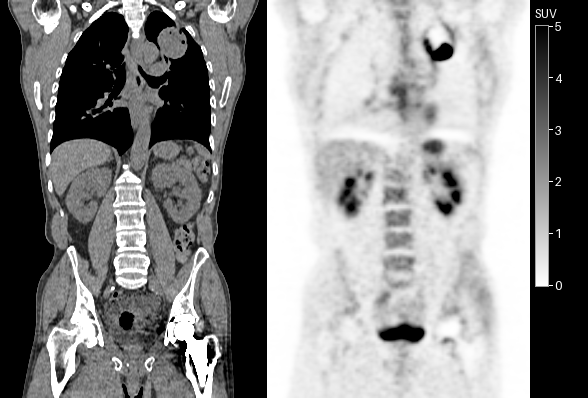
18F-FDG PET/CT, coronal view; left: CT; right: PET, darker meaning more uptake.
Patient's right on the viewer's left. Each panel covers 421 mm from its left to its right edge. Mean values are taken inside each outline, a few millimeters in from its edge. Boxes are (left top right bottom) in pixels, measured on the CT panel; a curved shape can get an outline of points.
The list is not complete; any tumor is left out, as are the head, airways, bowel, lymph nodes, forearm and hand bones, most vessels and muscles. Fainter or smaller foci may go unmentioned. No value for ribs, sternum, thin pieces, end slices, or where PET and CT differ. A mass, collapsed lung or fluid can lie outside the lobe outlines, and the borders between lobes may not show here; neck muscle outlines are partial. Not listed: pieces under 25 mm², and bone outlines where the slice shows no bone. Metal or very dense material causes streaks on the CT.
The plane lies in the middle of the trunk.
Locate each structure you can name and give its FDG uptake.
[{"structure": "right adrenal gland", "location": "(107 154 112 160)"}, {"structure": "urinary bladder", "location": "(110 325 153 343)", "uptake": "peak above SUV 5, the top of the scale"}, {"structure": "left kidney", "location": "(151 163 200 222)", "uptake": "SUVmean 2.9"}, {"structure": "right kidney", "location": "(66 167 110 222)", "uptake": "SUVmean 2.9"}, {"structure": "liver", "location": "(51 139 110 196)", "uptake": "SUVmean 1.4"}, {"structure": "left lower lobe", "location": "(148 92 210 149)", "uptake": "SUVmean 0.5"}, {"structure": "right lower lobe", "location": "(50 83 131 153)", "uptake": "SUVmean 0.5"}, {"structure": "left upper lobe", "location": "(160 32 208 100) and (145 11 174 42)", "uptake": "SUVmean 0.4"}, {"structure": "right upper lobe", "location": "(56 13 127 102)", "uptake": "SUVmean 0.4"}, {"structure": "pancreas", "location": "(182 160 190 166)"}, {"structure": "spleen", "location": "(195 145 208 157)"}, {"structure": "stomach", "location": "(152 141 178 159)", "uptake": "SUVmean 3.2"}, {"structure": "left atrium", "location": "(134 99 140 104)"}, {"structure": "aorta", "location": "(130 109 149 168) and (142 43 157 63)", "uptake": "SUVmean 0.9"}, {"structure": "left iliac vein", "location": "(148 274 161 296)", "uptake": "SUVmean 0.8"}, {"structure": "pulmonary artery", "location": "(150 64 163 76)", "uptake": "SUVmean 1.0"}, {"structure": "left gluteus medius", "location": "(201 261 222 328)", "uptake": "SUVmean 1.4"}, {"structure": "right gluteus medius", "location": "(40 253 67 329)", "uptake": "SUVmean 0.6"}, {"structure": "left gluteus minimus", "location": "(193 276 205 326)", "uptake": "SUVmean 0.7"}, {"structure": "right gluteus minimus", "location": "(56 280 75 324)", "uptake": "SUVmean 0.8"}, {"structure": "left iliopsoas", "location": "outline 146,190 149,191 166,227 173,259 173,275 178,274 185,263 192,261 191,271 180,292 174,297 169,297 165,294 164,285 160,281 154,264 150,242 148,241 148,222 146,221 148,203 144,198", "uptake": "SUVmean 0.6"}, {"structure": "right iliopsoas", "location": "(77 190 112 292)", "uptake": "SUVmean 0.5"}, {"structure": "left hip bone", "location": "outline 198,248 204,248 208,256 196,270 194,284 192,285 192,307 197,320 192,324 187,322 176,324 175,328 171,330 172,341 164,344 164,334 167,331 167,323 173,302 189,279", "uptake": "SUVmean 1.2"}, {"structure": "left inferior pubic (ischiopubic) ramus", "location": "(145 357 153 371)"}, {"structure": "right ilium and acetabulum", "location": "outline 68,246 72,246 74,250 77,273 92,298 94,313 102,336 102,344 90,344 89,342 94,337 92,330 82,322 75,324 71,320 75,309 77,287 73,267 67,252", "uptake": "SUVmean 1.1"}, {"structure": "right inferior pubic (ischiopubic) ramus", "location": "(112 357 121 371)"}, {"structure": "sacrum", "location": "(117 278 145 288)", "uptake": "SUVmean 1.9"}, {"structure": "left clavicle", "location": "(175 0 184 10)"}, {"structure": "right clavicle", "location": "(82 2 90 10)"}, {"structure": "left femur", "location": "(174 321 219 397)", "uptake": "SUVmean 0.4"}, {"structure": "right femur", "location": "(46 321 94 397)", "uptake": "SUVmean 0.5"}, {"structure": "left humerus", "location": "(207 0 235 23)", "uptake": "SUVmean 0.3"}, {"structure": "right humerus", "location": "(32 0 60 25)", "uptake": "SUVmean 0.3"}, {"structure": "left scapula", "location": "(220 77 230 106)", "uptake": "SUVmean 1.1"}, {"structure": "right scapula", "location": "(34 81 40 108) and (44 23 57 33) and (71 6 74 10)"}, {"structure": "vertebrae (parts of 8 levels)", "location": "(121 0 141 10) and (125 9 143 23) and (129 23 141 35) and (117 171 139 181) and (113 186 144 206) and (115 208 145 228) and (117 231 145 251) and (113 253 149 273)", "uptake": "SUVmean 2.3"}, {"structure": "right ribs", "location": "outline 107,2 116,3 112,7 108,7 105,10 103,10 95,20 89,22 91,17 104,8 and (73 32 81 42) and (61 54 66 63) and (56 69 61 78) and (52 83 58 93) and (50 98 55 108) and (50 113 53 123) and (48 130 51 142) and (46 152 49 164) and (48 180 51 190) and (60 210 62 215)"}, {"structure": "left ribs", "location": "(146 0 153 3) and (162 8 174 20) and (186 26 194 37) and (201 47 206 55) and (207 62 211 72) and (209 81 213 89) and (211 98 214 108) and (211 115 214 125) and (209 137 213 149) and (214 163 216 174) and (207 191 213 202)"}]
On PET there is increased uptake at (170 201 184 213), (176 171 189 187) and (184 190 192 202), in or next to the left kidney (brightest of these: peak above SUV 5, the top of the scale). Increased uptake in or close to the right kidney lies at (73 178 86 202), (79 199 87 211) and (100 175 102 177); highest among them: peak above SUV 5, the top of the scale.
A focus of increased uptake lies in the chest, left of the midline, next to the left upper lobe, at (156 38 186 63); peak above SUV 5, the top of the scale. Focal uptake in the chest, left of the midline, next to the left upper lobe and a left rib, at (179 26 186 38): peak SUV 2.8 in this picture.